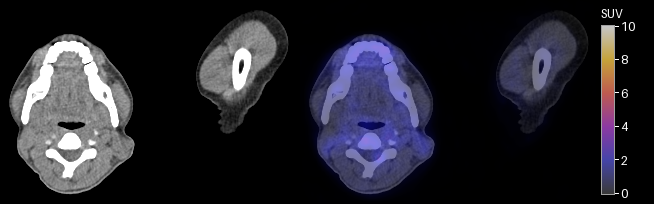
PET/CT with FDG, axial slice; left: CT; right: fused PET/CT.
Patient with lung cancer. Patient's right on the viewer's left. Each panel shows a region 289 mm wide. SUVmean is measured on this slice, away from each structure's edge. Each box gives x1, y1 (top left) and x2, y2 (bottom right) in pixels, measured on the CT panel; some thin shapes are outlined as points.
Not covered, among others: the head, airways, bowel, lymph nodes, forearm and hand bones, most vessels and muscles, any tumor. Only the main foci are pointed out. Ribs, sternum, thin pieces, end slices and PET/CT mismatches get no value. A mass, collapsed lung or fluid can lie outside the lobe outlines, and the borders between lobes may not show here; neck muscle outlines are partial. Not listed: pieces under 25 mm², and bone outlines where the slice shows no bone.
Level of the middle cervical spine.
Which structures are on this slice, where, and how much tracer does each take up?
The left humerus is at x1=232 y1=48 x2=250 y2=89, SUVmean about 0.7. Cervical vertebra x1=58 y1=133 x2=79 y2=148 and outline 49,149 54,150 68,163 74,163 84,150 93,149 96,154 78,163 70,177 63,177 65,166 56,158 46,155 46,150: SUVmean about 2.1.